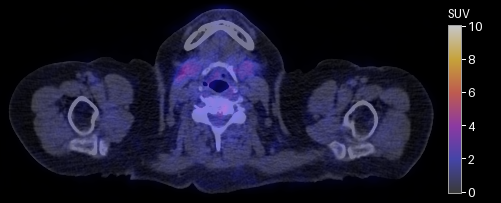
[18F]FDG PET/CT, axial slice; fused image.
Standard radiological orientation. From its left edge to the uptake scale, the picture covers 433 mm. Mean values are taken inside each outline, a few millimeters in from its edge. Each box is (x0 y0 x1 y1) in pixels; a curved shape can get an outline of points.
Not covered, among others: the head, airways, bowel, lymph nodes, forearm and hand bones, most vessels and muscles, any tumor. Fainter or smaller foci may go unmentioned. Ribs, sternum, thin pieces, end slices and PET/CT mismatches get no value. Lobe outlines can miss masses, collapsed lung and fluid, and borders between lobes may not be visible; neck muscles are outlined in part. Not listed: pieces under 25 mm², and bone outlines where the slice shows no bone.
Level of the middle cervical spine.
The left deep back muscles (part) are at (225 143 238 156). The right deep back muscles (part) are at (190 141 203 153). Left clavicle: (329 144 345 158). Right clavicle at (99 142 107 154). The left humerus is at (342 100 377 140), SUVmean 0.6. Right humerus, (68 96 98 136), SUVmean 0.6. Left scapula, (347 138 374 157), SUVmean 0.6. Right scapula (69 134 97 154): SUVmean 0.8. The cervical vertebrae (parts of two levels) are at (192 97 243 123) and (233 111 244 122) and (227 117 238 123) and (213 124 226 150), SUVmean 2.4.